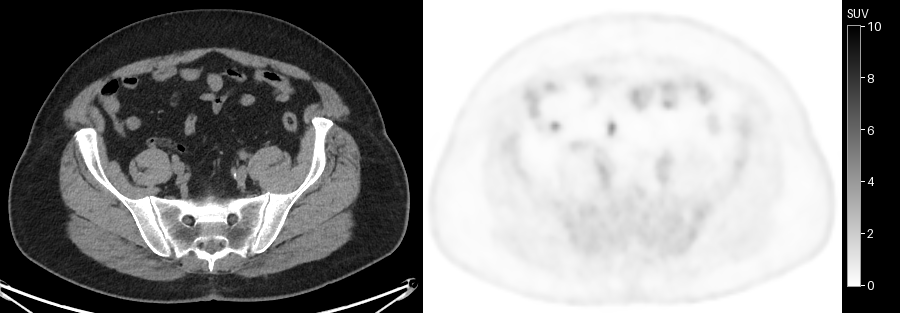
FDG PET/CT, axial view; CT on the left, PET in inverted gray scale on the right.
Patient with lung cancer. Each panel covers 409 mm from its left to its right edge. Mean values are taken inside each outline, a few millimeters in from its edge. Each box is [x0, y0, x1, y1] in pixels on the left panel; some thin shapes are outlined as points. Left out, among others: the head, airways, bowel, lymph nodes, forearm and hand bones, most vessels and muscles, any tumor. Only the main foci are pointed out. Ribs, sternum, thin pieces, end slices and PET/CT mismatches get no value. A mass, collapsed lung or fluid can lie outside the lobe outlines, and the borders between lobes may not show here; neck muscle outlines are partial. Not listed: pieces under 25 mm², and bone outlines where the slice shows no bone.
Pelvis.
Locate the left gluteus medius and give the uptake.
Outline 340,136 348,138 356,150 357,186 354,195 301,232 283,237 283,228 292,212 332,173 336,161 335,141; mean SUV 0.6.
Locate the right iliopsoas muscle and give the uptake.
At [99, 148, 170, 197]; mean SUV 0.5.
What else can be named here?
Left iliac vein: [236, 167, 247, 182]
Right iliac bone: outline 87,128 95,131 99,163 110,182 131,199 151,197 151,210 165,239 167,255 159,255 148,246 128,208 89,170 76,137 78,132; mean SUV 1.4
Left gluteus minimus: [320, 164, 330, 181]
Right paraspinal muscles: [178, 255, 205, 272]; mean SUV 0.7
Left iliac artery: [239, 151, 247, 159]
Left iliopsoas muscle: [247, 127, 316, 192]; mean SUV 0.6
Left iliac bone: outline 314,118 324,118 332,123 324,137 323,170 293,202 269,246 261,252 253,252 269,195 292,192 311,169 317,148; mean SUV 1.5
Right gluteus minimus: [77, 157, 100, 188]
Left paraspinal muscles: [219, 257, 241, 271]; mean SUV 0.8
Right gluteus medius: outline 65,159 91,187 132,220 138,232 135,239 100,226 65,202 59,188 59,169; mean SUV 0.6
Right iliac artery: [171, 155, 178, 162]
Sacrum: [151, 196, 267, 269]; mean SUV 1.4
Left gluteus maximus: outline 341,216 350,220 350,229 332,249 276,271 257,271 258,262 266,256; mean SUV 0.6
Right iliac vein: [171, 162, 184, 175]
Right gluteus maximus: outline 70,216 158,259 168,268 169,274 163,278 149,278 105,263 72,237 66,224; mean SUV 0.6